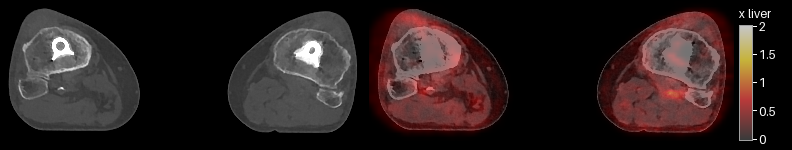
[18F]FDG PET/CT, transverse slice (bone window); CT on the left, PET fused with CT on the right.
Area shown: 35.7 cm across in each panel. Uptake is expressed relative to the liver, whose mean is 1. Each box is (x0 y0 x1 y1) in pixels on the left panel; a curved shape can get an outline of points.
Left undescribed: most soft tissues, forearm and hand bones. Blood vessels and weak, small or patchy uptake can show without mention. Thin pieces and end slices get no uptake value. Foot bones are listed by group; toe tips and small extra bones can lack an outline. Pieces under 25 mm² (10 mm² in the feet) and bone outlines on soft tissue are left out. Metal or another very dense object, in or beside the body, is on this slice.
Knee region.
Anatomy and uptake:
Left fibula: (316 87 343 107); mean uptake 0.2 times the liver's
Right fibula: (18 76 47 98); mean uptake 0.2 times the liver's
Left tibia: (273 27 351 87); mean uptake 0.1 times the liver's
Right tibia: (21 25 91 79); mean uptake 0.2 times the liver's